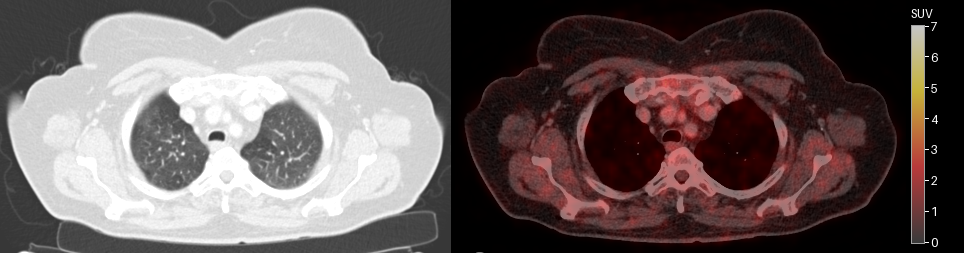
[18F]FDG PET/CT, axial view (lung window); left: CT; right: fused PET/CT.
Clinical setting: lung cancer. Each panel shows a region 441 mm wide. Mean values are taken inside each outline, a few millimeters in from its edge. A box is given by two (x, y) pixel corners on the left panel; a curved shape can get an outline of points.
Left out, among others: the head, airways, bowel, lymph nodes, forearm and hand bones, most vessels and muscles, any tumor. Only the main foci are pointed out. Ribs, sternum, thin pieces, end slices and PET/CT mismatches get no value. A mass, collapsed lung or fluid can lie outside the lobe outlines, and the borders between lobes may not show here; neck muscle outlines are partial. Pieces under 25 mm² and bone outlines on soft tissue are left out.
Thoracic level.
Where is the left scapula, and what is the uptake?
Outline (371, 154) (375, 155) (375, 159) (343, 195) (341, 212) (330, 215) (321, 205) (306, 209) (305, 206) (313, 198) (328, 199) (341, 192) (356, 177) (359, 157); SUVmean about 1.0.
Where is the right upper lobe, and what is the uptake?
At (131, 91)-(209, 191); SUVmean about 0.6.
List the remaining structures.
Vertebrae (parts of two levels): (212, 147)-(242, 165) and outline (214, 166) (238, 166) (241, 175) (253, 184) (259, 194) (252, 195) (247, 189) (236, 185) (228, 189) (212, 186) (202, 194) (194, 195) (197, 187) (211, 177) and (222, 196)-(227, 211)
Left ribs: (264, 79)-(286, 103) and (319, 118)-(331, 147) and outline (244, 164) (253, 176) (275, 190) (295, 190) (315, 178) (324, 168) (327, 167) (327, 170) (324, 177) (303, 194) (282, 198) (261, 191) (245, 175)
Right scapula: outline (79, 156) (95, 160) (99, 180) (120, 198) (129, 202) (146, 200) (149, 206) (128, 207) (117, 219) (107, 217) (105, 213) (110, 197) (96, 182) (92, 172) (77, 162); SUVmean about 1.3
Right clavicle: (198, 94)-(209, 102)
Sternum: (198, 74)-(253, 96)
Left deep back muscles: (230, 190)-(261, 212); SUVmean about 0.8
Left clavicle: (241, 91)-(257, 104)
Left upper lobe: (241, 99)-(321, 189); SUVmean about 0.6
Right deep back muscles: (190, 190)-(220, 212); SUVmean about 0.7
Right ribs: (170, 82)-(186, 103) and (122, 107)-(137, 152) and (190, 163)-(210, 191) and outline (131, 178) (157, 188) (161, 192) (183, 192) (183, 194) (170, 198) (155, 197) (142, 191)